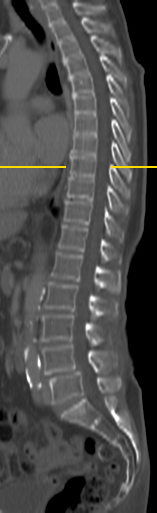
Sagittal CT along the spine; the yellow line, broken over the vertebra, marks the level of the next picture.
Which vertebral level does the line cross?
The line runs through the body of T9.
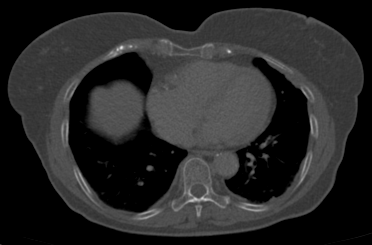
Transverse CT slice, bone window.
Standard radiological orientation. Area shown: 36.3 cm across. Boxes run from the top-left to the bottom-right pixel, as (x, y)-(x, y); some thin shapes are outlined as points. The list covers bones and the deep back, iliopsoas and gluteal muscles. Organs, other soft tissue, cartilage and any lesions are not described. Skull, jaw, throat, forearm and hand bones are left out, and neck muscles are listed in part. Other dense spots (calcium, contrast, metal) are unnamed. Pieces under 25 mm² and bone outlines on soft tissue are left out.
Part of T8: (196, 204)-(201, 215). T9 vertebra at (171, 158)-(226, 211). Left 5th rib: (264, 56)-(290, 71). The left 6th rib is at (302, 85)-(313, 101). Left 7th rib at (310, 115)-(317, 137). The left 8th rib is at (296, 152)-(310, 186). Left 9th rib: (235, 202)-(266, 211) and (224, 197)-(230, 203). The right 5th rib is at (105, 45)-(124, 58). The right 6th rib is at (64, 81)-(76, 101). The right 7th rib is at (62, 119)-(67, 146). The right 8th rib is at (74, 167)-(98, 205). Right 9th rib at (134, 208)-(163, 218). Sternum at (168, 43)-(207, 54). The left deep back muscles are at (204, 204)-(243, 221). Right deep back muscles at (159, 206)-(195, 223).